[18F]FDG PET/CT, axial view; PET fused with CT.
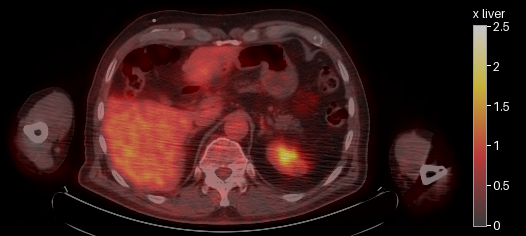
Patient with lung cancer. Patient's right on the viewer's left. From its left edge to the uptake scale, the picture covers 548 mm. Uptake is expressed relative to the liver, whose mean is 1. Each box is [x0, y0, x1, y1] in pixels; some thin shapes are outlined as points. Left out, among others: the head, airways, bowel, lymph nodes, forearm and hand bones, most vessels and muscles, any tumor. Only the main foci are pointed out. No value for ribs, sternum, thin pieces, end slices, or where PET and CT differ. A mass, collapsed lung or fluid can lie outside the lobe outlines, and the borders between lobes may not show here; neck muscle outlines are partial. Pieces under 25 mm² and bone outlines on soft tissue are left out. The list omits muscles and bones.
Abdomen.
On this slice:
Left adrenal gland: [259, 118, 265, 135]
Right adrenal gland: [186, 127, 201, 144]
Left kidney: [266, 143, 306, 175]; mean uptake 1.3 times the liver's
Liver: [104, 98, 196, 190] and [182, 47, 240, 84] and [208, 107, 221, 116]; mean uptake on this slice 1.0 times the whole liver's mean
Pancreas: [275, 114, 301, 131] and [245, 86, 255, 90]; mean uptake 0.3 times the liver's
Stomach: [234, 44, 297, 98]; mean uptake 0.3 times the liver's
Aorta: [224, 112, 247, 139]; mean uptake 0.8 times the liver's
Inferior vena cava: [195, 111, 215, 125]; mean uptake 0.7 times the liver's
Portal and splenic vein: [199, 98, 214, 107] and [268, 118, 274, 125]